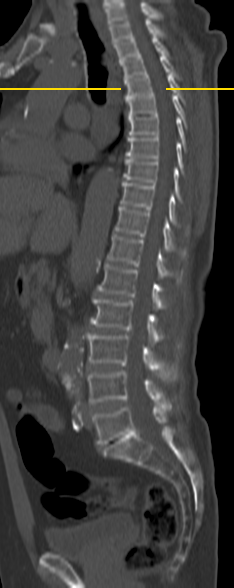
Sagittal CT along the spine; the yellow line, broken over the vertebra, marks the level of the next picture.
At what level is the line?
The line runs through the body of T5.
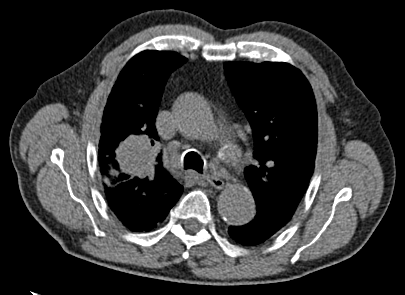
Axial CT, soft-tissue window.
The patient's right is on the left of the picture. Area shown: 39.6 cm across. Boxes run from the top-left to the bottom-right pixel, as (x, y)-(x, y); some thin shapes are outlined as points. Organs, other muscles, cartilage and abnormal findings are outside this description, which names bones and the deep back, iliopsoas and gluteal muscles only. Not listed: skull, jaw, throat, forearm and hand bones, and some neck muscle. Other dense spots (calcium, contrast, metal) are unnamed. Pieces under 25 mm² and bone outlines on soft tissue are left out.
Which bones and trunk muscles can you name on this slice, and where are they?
| Structure | Location |
|---|---|
| T5 vertebra | (177, 191)-(209, 223) and outline (173, 227) (179, 228) (184, 235) (199, 236) (208, 233) (209, 238) (187, 247) (186, 242) (182, 238) (173, 234) |
| part of T6 | (198, 230)-(206, 234) and (175, 225)-(183, 230) |
| left 3rd rib | (272, 48)-(292, 64) |
| left 4th rib | (304, 175)-(318, 208) |
| left 5th rib | (266, 225)-(296, 250) |
| left 6th rib | (209, 221)-(243, 255) |
| right 3rd rib | (129, 36)-(165, 57) |
| right 4th rib | (88, 144)-(95, 176) |
| right 5th rib | (92, 189)-(108, 218) |
| right 6th rib | outline (172, 212) (175, 214) (174, 223) (154, 243) (136, 242) (126, 237) (128, 235) (142, 236) (163, 228) (170, 221) |
| sternum | (204, 43)-(235, 60) |
| left scapula | outline (343, 188) (350, 189) (350, 197) (336, 204) (332, 218) (324, 230) (292, 261) (298, 249) (308, 244) (328, 220) (334, 199) |
| right scapula | outline (55, 149) (63, 152) (62, 166) (68, 175) (72, 193) (86, 206) (102, 235) (95, 232) (93, 222) (84, 207) (71, 196) (64, 173) (51, 159) |
| left deep back muscles | (192, 244)-(229, 267) |
| right deep back muscles | (149, 236)-(182, 258) |